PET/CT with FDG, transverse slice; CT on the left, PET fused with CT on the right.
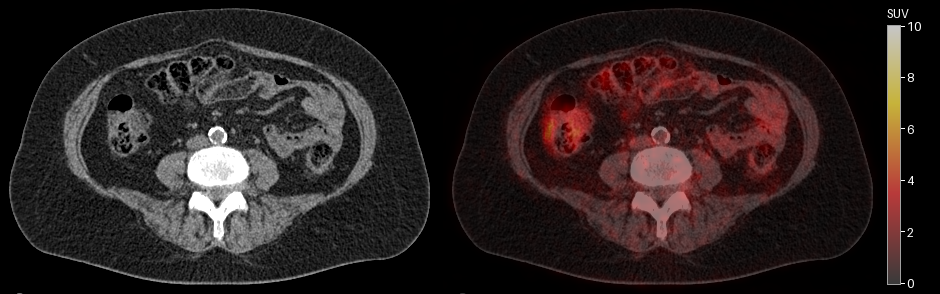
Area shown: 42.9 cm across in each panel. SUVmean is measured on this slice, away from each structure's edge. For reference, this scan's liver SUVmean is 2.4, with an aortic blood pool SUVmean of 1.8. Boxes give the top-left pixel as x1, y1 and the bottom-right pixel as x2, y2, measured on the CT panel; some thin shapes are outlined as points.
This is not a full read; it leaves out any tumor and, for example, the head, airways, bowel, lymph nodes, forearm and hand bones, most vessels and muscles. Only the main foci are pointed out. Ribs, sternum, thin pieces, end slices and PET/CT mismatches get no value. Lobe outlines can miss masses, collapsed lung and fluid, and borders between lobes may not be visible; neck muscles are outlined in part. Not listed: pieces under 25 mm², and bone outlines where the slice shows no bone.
The slice passes through the abdomen.
The aorta is at x1=209 y1=128 x2=226 y2=142. Inferior vena cava: x1=187 y1=136 x2=206 y2=148. Left deep back muscles, x1=227 y1=203 x2=290 y2=250, SUVmean about 0.9. The right deep back muscles are at x1=144 y1=205 x2=210 y2=249, SUVmean about 0.9. Left psoas, x1=249 y1=151 x2=276 y2=187, SUVmean about 1.3. Right psoas, x1=160 y1=153 x2=185 y2=187, SUVmean about 1.1. Vertebrae (parts of two levels), x1=187 y1=146 x2=248 y2=185 and x1=189 y1=193 x2=200 y2=207 and x1=231 y1=193 x2=246 y2=210 and outline 229,196 236,200 239,207 226,214 222,220 223,233 218,238 215,236 214,219 195,207 195,203 205,197 215,209 219,209, SUVmean about 1.4.
There is increased uptake outside the named organs at x1=102 y1=121 x2=110 y2=139 (peak SUV 5.2 in this picture).